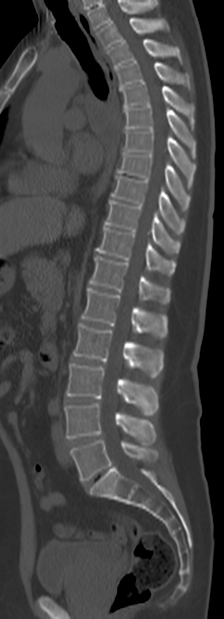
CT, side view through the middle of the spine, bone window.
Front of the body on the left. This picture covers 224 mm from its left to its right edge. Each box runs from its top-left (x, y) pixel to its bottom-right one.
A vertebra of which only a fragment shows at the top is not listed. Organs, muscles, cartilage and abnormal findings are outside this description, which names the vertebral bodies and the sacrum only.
The vertebral bodies shown are:
- T1: (89, 6) to (108, 27)
- T2: (99, 24) to (120, 46)
- T3: (110, 45) to (131, 65)
- T4: (117, 64) to (141, 83)
- T5: (123, 85) to (148, 107)
- T6: (126, 108) to (152, 128)
- T7: (125, 131) to (152, 151)
- T8: (122, 155) to (151, 177)
- T9: (114, 178) to (147, 202)
- T10: (107, 202) to (140, 229)
- T11: (100, 230) to (134, 259)
- T12: (91, 257) to (126, 289)
- L1: (84, 291) to (119, 324)
- L2: (74, 326) to (110, 359)
- L3: (67, 366) to (103, 396)
- L4: (64, 405) to (100, 437)
- L5: (71, 441) to (109, 480)
- Sacrum and coccyx: (89, 467) to (192, 599)